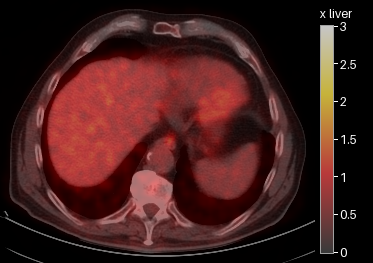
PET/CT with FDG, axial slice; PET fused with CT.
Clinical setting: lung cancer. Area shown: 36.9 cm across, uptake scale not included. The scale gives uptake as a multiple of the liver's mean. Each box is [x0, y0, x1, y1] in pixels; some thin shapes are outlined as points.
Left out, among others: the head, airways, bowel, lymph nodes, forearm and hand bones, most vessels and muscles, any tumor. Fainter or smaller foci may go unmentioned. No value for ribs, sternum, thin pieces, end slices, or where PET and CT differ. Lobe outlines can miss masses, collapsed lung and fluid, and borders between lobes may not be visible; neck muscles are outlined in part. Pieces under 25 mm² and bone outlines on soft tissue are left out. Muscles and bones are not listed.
Lower chest and upper abdomen.
On this slice:
Liver: [48, 59, 163, 186]; here 1.0 times the whole liver's mean
Left lower lobe: outline 268,136 275,141 271,167 257,198 249,207 234,218 214,225 192,221 182,212 173,190 178,172 177,163 182,157 182,151 197,192 213,200 237,200 258,180 267,154; mean uptake 0.3 times the liver's
Right lower lobe: outline 44,124 45,150 50,167 60,181 75,188 88,190 103,185 137,146 145,147 132,170 125,198 116,209 102,217 92,218 69,208 59,198 50,186 44,169 41,145; mean uptake 0.4 times the liver's
Right middle lobe: outline 115,40 134,42 138,45 139,52 132,55 110,54 91,59 57,87 60,78 77,60 91,53 103,42
Spleen: [195, 144, 255, 198]; mean uptake 0.6 times the liver's
Myocardium: [199, 79, 246, 125]
Right ventricle: [165, 58, 239, 107]; mean uptake 0.7 times the liver's
Aorta: [146, 146, 173, 172]; mean uptake 0.6 times the liver's
Inferior vena cava: [136, 117, 157, 137]